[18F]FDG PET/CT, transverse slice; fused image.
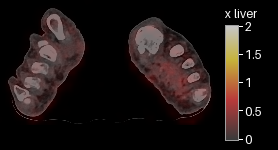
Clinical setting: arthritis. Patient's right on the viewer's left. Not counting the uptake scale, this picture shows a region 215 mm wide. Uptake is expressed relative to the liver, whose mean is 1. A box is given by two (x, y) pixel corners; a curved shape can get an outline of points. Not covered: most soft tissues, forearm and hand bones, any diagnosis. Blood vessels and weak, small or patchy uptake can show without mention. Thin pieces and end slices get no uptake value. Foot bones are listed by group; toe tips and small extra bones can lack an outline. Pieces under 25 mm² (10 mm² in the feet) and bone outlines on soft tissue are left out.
Ankle or foot level.
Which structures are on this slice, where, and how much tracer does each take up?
[{"structure": "left metatarsals", "location": "(137, 23)-(162, 55) and (170, 43)-(183, 56) and (193, 86)-(206, 101) and (187, 71)-(199, 81) and (183, 59)-(194, 67)", "uptake": "about 0.1 x liver"}, {"structure": "right metatarsal and toe bones", "location": "outline (38, 39) (46, 40) (53, 46) (56, 56) (45, 60) (45, 70) (34, 74) (37, 85) (28, 87) (24, 77) (31, 73) (32, 62) (40, 56) and (46, 13)-(65, 39) and (14, 85)-(28, 102)", "uptake": "about 0.1 x liver"}]